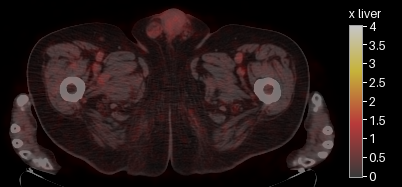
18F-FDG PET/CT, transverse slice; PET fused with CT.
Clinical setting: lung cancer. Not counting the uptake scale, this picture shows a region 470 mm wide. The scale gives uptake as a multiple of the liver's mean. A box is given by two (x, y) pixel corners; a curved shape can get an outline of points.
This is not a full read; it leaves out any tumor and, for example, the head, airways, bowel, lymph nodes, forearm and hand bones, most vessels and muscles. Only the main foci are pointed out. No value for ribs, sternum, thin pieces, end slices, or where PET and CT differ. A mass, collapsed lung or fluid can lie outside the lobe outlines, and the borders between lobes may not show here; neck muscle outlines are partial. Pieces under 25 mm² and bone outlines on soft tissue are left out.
Level of the upper thighs, below the pelvic bones.
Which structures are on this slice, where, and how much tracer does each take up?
Left gluteus maximus, (217, 114)-(252, 148), mean uptake 0.2 times the liver's. The right gluteus maximus is at (85, 113)-(123, 145), mean uptake 0.2 times the liver's. The left femur is at (254, 77)-(280, 103), mean uptake 0.2 times the liver's. Right femur (60, 77)-(84, 101): mean uptake 0.2 times the liver's.